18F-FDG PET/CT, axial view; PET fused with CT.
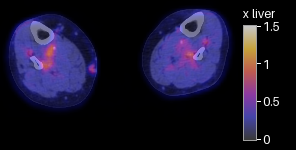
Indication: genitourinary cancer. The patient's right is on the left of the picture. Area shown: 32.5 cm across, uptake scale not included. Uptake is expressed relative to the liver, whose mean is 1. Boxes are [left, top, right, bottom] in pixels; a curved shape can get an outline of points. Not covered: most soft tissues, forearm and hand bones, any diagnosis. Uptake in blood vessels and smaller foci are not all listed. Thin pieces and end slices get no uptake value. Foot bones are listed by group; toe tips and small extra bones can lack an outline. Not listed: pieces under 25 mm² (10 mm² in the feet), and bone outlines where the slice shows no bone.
The slice passes through the lower legs.
[{"structure": "left fibula", "location": "[193, 47, 203, 60]"}, {"structure": "right fibula", "location": "[31, 56, 42, 69]"}, {"structure": "left tibia", "location": "[180, 11, 203, 37]", "uptake": "mean uptake 0.1 times the liver's"}, {"structure": "right tibia", "location": "[30, 21, 53, 44]", "uptake": "mean uptake 0.1 times the liver's"}]